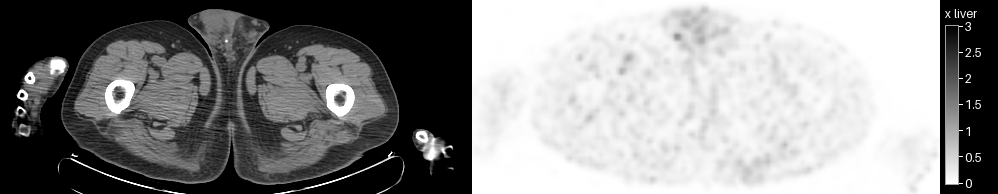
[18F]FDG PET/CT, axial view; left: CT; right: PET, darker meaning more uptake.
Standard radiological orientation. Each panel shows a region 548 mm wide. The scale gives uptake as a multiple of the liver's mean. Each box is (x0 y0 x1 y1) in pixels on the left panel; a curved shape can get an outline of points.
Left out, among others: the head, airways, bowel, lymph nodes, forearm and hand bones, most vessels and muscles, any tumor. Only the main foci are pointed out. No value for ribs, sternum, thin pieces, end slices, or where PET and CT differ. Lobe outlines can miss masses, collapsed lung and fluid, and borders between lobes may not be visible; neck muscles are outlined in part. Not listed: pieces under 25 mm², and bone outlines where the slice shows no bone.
Upper thighs.
Left gluteus maximus (277 122 349 166): about 0.3 x liver. Right gluteus maximus, (109 122 175 161), about 0.2 x liver. Left femur, (326 84 354 116), about 0.1 x liver. Right femur (105 79 134 113): about 0.1 x liver.